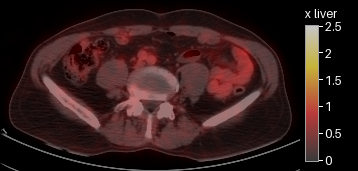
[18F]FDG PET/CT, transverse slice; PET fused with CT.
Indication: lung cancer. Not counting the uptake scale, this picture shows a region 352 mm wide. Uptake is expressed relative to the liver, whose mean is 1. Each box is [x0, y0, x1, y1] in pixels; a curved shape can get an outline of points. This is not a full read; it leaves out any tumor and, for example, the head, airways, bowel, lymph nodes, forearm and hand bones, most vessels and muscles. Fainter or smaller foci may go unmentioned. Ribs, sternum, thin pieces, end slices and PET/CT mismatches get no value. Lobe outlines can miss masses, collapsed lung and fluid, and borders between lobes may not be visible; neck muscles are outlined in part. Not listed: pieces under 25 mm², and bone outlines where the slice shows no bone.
Level of the iliac crests.
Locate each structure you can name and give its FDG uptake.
| Structure | Location | Uptake |
|---|---|---|
| left common iliac artery | [147, 56, 155, 63] | - |
| right common iliac artery | [138, 50, 146, 59] | - |
| left deep back muscles | [155, 119, 197, 147] | mean uptake 0.3 times the liver's |
| right deep back muscles | [102, 116, 144, 144] | mean uptake 0.3 times the liver's |
| right gluteus medius | outline 50,98 73,112 79,121 70,120 59,113 51,105 | - |
| left psoas | [180, 64, 206, 97] | mean uptake 0.2 times the liver's |
| right psoas | [97, 60, 127, 94] | mean uptake 0.3 times the liver's |
| left ilium | outline 256,91 259,92 257,97 239,112 215,125 204,125 212,117 233,107 | - |
| right ilium | outline 45,77 93,114 98,127 92,126 65,106 47,87 | - |
| vertebrae (parts of two levels) | [150, 68, 177, 85] and outline 130,89 164,95 165,98 140,98 138,101 141,108 137,108 129,115 125,108 115,110 118,104 129,99 and [161, 103, 174, 118] and [134, 109, 141, 114] and [158, 109, 166, 117] and [146, 119, 150, 137] | - |